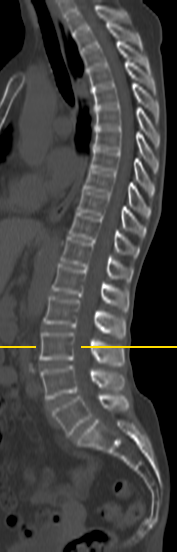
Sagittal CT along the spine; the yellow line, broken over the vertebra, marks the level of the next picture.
The line crosses the L3 vertebral body.
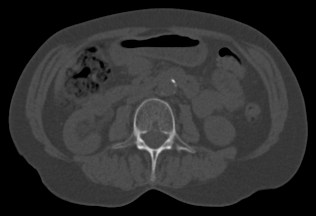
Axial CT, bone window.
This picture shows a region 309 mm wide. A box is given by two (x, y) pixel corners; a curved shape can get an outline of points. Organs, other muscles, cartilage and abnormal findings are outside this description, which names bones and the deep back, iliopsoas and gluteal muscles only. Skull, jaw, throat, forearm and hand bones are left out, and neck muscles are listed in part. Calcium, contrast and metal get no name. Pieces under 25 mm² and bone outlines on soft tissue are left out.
L3 vertebra: outline (151, 98) (170, 105) (174, 132) (194, 150) (177, 149) (174, 144) (163, 149) (154, 164) (153, 181) (148, 151) (138, 148) (136, 143) (112, 148) (134, 134) (135, 110) (141, 102). The left deep back muscles are at (160, 155)-(220, 186). The right deep back muscles are at (86, 152)-(148, 188). Left psoas at (180, 105)-(197, 140). Right psoas at (109, 107)-(128, 138).